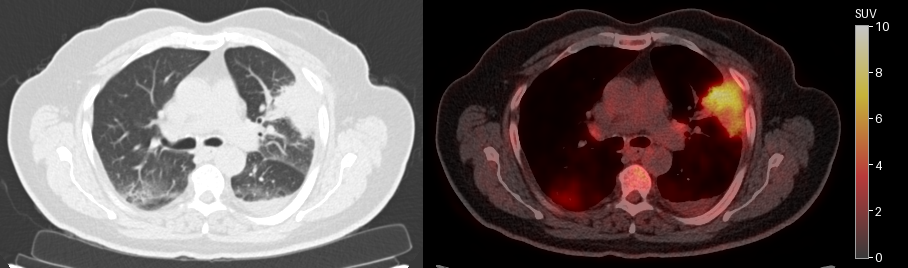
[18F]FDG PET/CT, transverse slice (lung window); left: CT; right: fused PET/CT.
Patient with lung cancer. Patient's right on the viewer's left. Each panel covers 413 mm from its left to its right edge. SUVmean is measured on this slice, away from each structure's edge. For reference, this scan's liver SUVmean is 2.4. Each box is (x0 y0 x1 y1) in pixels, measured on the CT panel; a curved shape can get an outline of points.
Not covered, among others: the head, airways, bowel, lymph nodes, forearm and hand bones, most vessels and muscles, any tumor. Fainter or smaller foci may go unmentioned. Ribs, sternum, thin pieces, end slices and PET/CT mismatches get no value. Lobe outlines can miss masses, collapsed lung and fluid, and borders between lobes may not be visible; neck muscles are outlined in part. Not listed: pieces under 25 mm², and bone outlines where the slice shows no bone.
The slice passes through the chest.
The left lower lobe is at (231 152 306 213), SUVmean 1.1, below the liver. Right lower lobe: outline 190,154 195,165 187,174 183,193 153,210 137,207 163,194 179,176. The left upper lobe is at (224 46 313 171), SUVmean 0.7, well below the liver. The right upper lobe is at (91 48 209 205), SUVmean 0.5 outside the focus, well below the liver. The aorta is at (176 79 210 111) and (214 148 244 174), SUVmean 1.6, below the liver. Pulmonary artery, (184 79 253 147), SUVmean 1.6, below the liver. The left deep back muscles are at (210 212 244 235), SUVmean 1.0. The right deep back muscles are at (168 211 201 231), SUVmean 0.9. Left scapula at outline 349,153 353,154 355,159 351,165 343,169 340,182 334,191 321,204 297,220 295,218 300,211 313,207 337,184 342,159. Right scapula: outline 60,147 65,147 71,154 72,174 80,187 99,204 113,212 115,217 110,218 106,211 91,200 72,180 70,164 61,159 57,152. Sternum at (187 33 223 49). Vertebrae (parts of two levels), (187 165 226 215) and (202 223 207 231), SUVmean 3.6. The right ribs are at (122 48 144 67) and (84 86 98 110) and (84 125 93 164). Left ribs at (260 42 275 54) and (304 69 321 91) and (319 109 327 145) and outline 314,171 315,178 309,193 290,215 273,224 250,219 267,219 286,209 299,195.
Increased uptake in the chest, left of the midline, next to the left upper lobe and a left rib covers (273 77 320 137) (peak SUV 8.4 in this picture). There is a focus of increased uptake in the right upper lobe (peak SUV 3.4 in this picture), at (134 196 146 202).